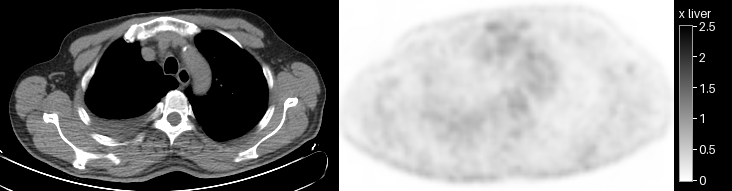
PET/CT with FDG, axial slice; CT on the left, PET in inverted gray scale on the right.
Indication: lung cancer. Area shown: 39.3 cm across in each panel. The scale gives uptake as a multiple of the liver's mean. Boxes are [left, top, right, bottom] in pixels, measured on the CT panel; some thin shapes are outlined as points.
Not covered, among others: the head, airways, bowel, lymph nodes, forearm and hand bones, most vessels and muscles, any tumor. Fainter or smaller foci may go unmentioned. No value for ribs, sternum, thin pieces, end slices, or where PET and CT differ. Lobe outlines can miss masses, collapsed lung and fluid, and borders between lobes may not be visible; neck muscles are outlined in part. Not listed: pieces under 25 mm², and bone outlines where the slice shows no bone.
The slice passes through the chest.
Anatomy and uptake:
Left lower lobe: [200, 122, 249, 140]
Left upper lobe: [186, 31, 267, 127]; mean uptake 0.2 times the liver's
Right upper lobe: [85, 40, 177, 121]; mean uptake 0.3 times the liver's
Aorta: [186, 51, 210, 91]
Left deep back muscles: [175, 133, 202, 153]; mean uptake 0.3 times the liver's
Right deep back muscles: [141, 132, 167, 154]; mean uptake 0.4 times the liver's
Left scapula: outline 289,98 295,98 296,103 285,110 284,119 279,128 259,143 256,148 257,155 235,159 239,152 255,145 279,125 283,116 284,103
Right scapula: outline 52,113 57,115 60,130 71,143 92,153 112,153 118,161 107,157 90,157 82,168 74,166 73,149 62,138 57,127 44,120 44,114
Sternum: [140, 17, 189, 36]
Vertebrae (parts of two levels): [169, 91, 181, 94] and [155, 94, 193, 142]
Right ribs: [82, 66, 94, 88] and [151, 104, 161, 119] and [79, 109, 89, 124] and [94, 135, 119, 145]
Left ribs: [221, 32, 240, 46] and [263, 68, 272, 87] and [189, 106, 193, 116] and [259, 108, 272, 128]